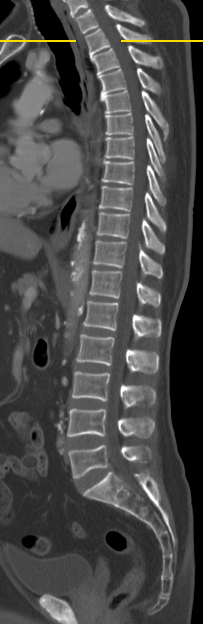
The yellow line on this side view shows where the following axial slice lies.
The line crosses the T2 vertebral body.
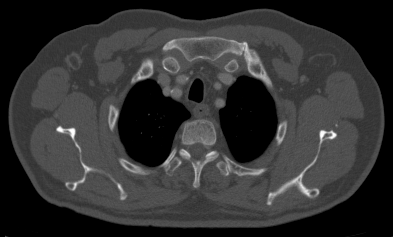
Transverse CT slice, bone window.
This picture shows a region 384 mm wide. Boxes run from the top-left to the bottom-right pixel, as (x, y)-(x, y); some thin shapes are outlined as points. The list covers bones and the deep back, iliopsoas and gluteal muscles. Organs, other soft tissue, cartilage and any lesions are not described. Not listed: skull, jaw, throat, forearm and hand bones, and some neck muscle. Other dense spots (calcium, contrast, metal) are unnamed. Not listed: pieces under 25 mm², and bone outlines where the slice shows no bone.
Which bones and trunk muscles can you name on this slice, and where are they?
[{"structure": "T2", "location": "(182, 119)-(215, 145) and (192, 155)-(217, 186)"}, {"structure": "part of T3", "location": "(165, 158)-(180, 174) and (216, 161)-(227, 175) and (179, 149)-(189, 157) and (205, 150)-(217, 155)"}, {"structure": "left rib 1", "location": "outline (246, 46) (254, 50) (260, 59) (271, 86) (248, 71) (245, 56) (241, 54)"}, {"structure": "left rib 2", "location": "(276, 121)-(286, 143)"}, {"structure": "left rib 3", "location": "outline (223, 156) (239, 166) (249, 169) (264, 169) (264, 171) (260, 174) (252, 175) (236, 174) (229, 169)"}, {"structure": "right rib 1", "location": "(132, 59)-(152, 82)"}, {"structure": "right rib 2", "location": "(108, 106)-(117, 129)"}, {"structure": "right rib 3", "location": "(119, 158)-(149, 174) and (163, 148)-(177, 168)"}, {"structure": "sternum", "location": "(169, 36)-(232, 60)"}, {"structure": "left clavicle", "location": "(225, 58)-(238, 71)"}, {"structure": "right clavicle", "location": "(161, 55)-(179, 72)"}, {"structure": "left scapula", "location": "outline (322, 129) (332, 130) (336, 136) (321, 144) (315, 162) (303, 176) (303, 183) (316, 188) (318, 193) (310, 198) (290, 190) (269, 204) (268, 194) (313, 160)"}, {"structure": "right scapula", "location": "outline (58, 126) (75, 129) (75, 139) (84, 163) (93, 169) (106, 171) (121, 184) (125, 192) (122, 199) (115, 183) (104, 173) (96, 171) (90, 173) (74, 190) (66, 186) (67, 182) (80, 179) (83, 169) (72, 139) (58, 132)"}, {"structure": "left paraspinal muscles", "location": "(202, 166)-(227, 191)"}, {"structure": "right paraspinal muscles", "location": "(164, 164)-(192, 189)"}]